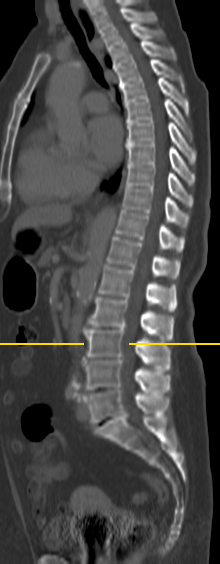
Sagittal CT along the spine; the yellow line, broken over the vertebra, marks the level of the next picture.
The line crosses the L3 vertebral body.
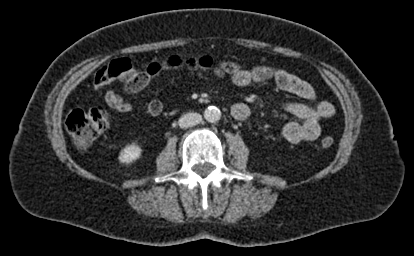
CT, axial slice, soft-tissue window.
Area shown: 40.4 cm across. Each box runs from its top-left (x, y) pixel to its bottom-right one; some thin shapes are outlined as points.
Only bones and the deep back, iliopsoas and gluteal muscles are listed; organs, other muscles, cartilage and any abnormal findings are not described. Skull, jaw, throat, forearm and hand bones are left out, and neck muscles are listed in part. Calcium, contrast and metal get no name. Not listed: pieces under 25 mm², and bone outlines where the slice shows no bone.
On this slice:
Part of L2: (190, 181) to (195, 186)
L3 vertebra: outline (202, 130) (215, 134) (220, 141) (221, 161) (228, 170) (252, 178) (222, 177) (208, 181) (206, 207) (198, 181) (177, 183) (170, 178) (156, 181) (156, 178) (181, 169) (185, 139) (194, 131)
Left deep back muscles: (211, 182) to (272, 221)
Right deep back muscles: (133, 184) to (200, 220)
Left psoas: (227, 133) to (246, 167)
Right psoas: (157, 138) to (176, 172)